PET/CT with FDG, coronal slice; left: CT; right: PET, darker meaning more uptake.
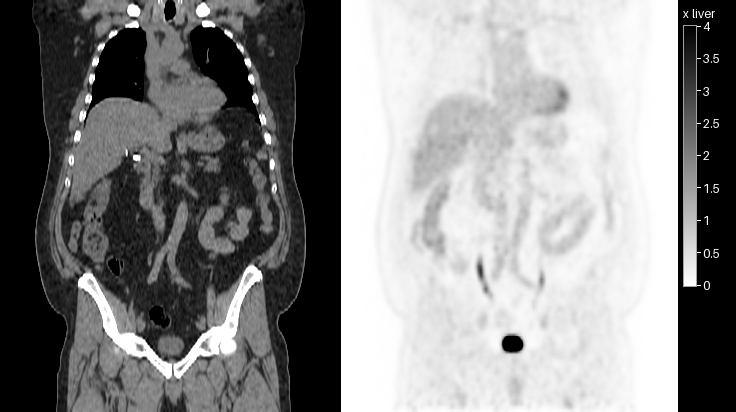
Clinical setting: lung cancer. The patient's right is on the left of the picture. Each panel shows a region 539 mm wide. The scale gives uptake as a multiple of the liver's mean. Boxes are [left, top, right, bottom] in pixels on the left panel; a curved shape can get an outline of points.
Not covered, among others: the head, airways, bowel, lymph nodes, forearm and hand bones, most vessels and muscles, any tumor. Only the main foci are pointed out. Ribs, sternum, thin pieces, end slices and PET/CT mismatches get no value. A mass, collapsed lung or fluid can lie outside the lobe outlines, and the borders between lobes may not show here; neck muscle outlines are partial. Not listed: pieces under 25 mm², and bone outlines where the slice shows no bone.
The plane lies in the middle of the trunk.
| Structure | Location | Uptake |
|---|---|---|
| urinary bladder | [157, 337, 183, 355] | peak over 4 x liver, where the scale ends |
| liver | [69, 97, 171, 208] | mean uptake on this slice 1.0 times the whole liver's mean |
| left lower lobe | [226, 97, 257, 114] | - |
| right lower lobe | outline 95,87 100,87 101,91 112,91 113,94 133,94 134,97 142,97 142,99 133,99 132,96 105,96 104,99 98,99 94,105 90,105 92,91 95,90 | - |
| right middle lobe | [93, 75, 143, 96] | mean uptake 0.3 times the liver's |
| left upper lobe | [191, 28, 251, 99] | mean uptake 0.3 times the liver's |
| right upper lobe | [96, 28, 145, 77] | mean uptake 0.3 times the liver's |
| pancreas | [204, 156, 221, 174] and [152, 169, 161, 180] | mean uptake 0.5 times the liver's |
| spleen | [256, 150, 265, 158] | - |
| stomach | [186, 125, 224, 152] | mean uptake 0.7 times the liver's |
| left thyroid lobe | [174, 6, 184, 24] | - |
| right thyroid lobe | [152, 3, 163, 21] | - |
| myocardium | outline 199,78 213,81 217,87 220,87 225,97 225,102 209,121 192,121 189,114 189,112 194,112 195,115 203,115 204,112 208,112 209,109 213,108 217,99 216,94 213,90 210,90 209,86 199,86 198,83 195,83 | mean uptake 1.3 times the liver's away from the focus |
| left atrium | [168, 84, 193, 108] | mean uptake 1.1 times the liver's |
| right atrium | [149, 84, 183, 121] | mean uptake 0.8 times the liver's |
| left ventricle | [189, 84, 216, 114] | mean uptake 1.0 times the liver's |
| aorta | [157, 37, 183, 65] and [168, 197, 187, 249] | mean uptake 0.8 times the liver's |
| left iliac artery | outline 171,247 175,247 174,267 177,274 188,286 177,283 170,271 168,253 | - |
| left external iliac artery | [200, 315, 204, 324] | - |
| right iliac artery | outline 163,247 168,247 168,249 165,255 162,256 155,280 147,283 155,259 | - |
| right external iliac artery | [137, 315, 141, 320] | - |
| left external iliac or femoral vein | [197, 321, 204, 330] | - |
| right external iliac vein | [138, 321, 144, 330] | - |
| inferior vena cava | [152, 197, 164, 239] and [162, 115, 176, 133] | - |
| portal and splenic vein | outline 134,147 137,147 138,150 141,150 142,147 147,147 152,153 158,153 159,156 162,156 164,161 162,164 161,161 152,161 151,158 147,158 146,155 143,155 142,152 135,152 and [198, 162, 203, 164] | - |
| pulmonary artery | [169, 59, 187, 74] | mean uptake 0.7 times the liver's |
| left gluteus medius | [246, 284, 267, 339] | mean uptake 0.3 times the liver's |
| right gluteus medius | [74, 297, 89, 342] | mean uptake 0.4 times the liver's |
| left gluteus minimus | [240, 293, 250, 330] and [249, 334, 255, 345] | mean uptake 0.3 times the liver's |
| right gluteus minimus | [86, 293, 100, 333] | mean uptake 0.5 times the liver's |
| left iliopsoas | [207, 275, 242, 327] and [227, 350, 244, 380] | mean uptake 0.3 times the liver's |
| right iliopsoas | [102, 287, 134, 333] and [100, 359, 118, 377] | mean uptake 0.4 times the liver's |
| left ilium, acetabulum and pubic bone | outline 252,265 257,272 260,272 261,280 254,280 245,290 243,299 238,306 235,333 226,333 222,337 218,352 212,352 211,355 197,355 180,377 174,377 174,365 176,362 182,362 186,358 195,343 198,342 199,337 202,334 207,334 211,328 222,327 228,317 231,303 238,292 246,268 251,268 | mean uptake 0.4 times the liver's |
| right ilium, acetabulum and pubic bone | outline 83,275 92,275 96,281 98,289 113,315 117,333 133,334 134,337 140,337 141,340 144,340 158,359 170,365 171,374 169,377 165,377 163,371 159,370 157,365 153,364 149,358 145,358 144,355 141,355 140,358 138,355 129,355 126,349 122,349 122,346 115,342 112,336 109,336 103,327 103,315 92,293 88,292 84,286 78,286 78,281 | mean uptake 0.5 times the liver's |
| left clavicle | [197, 3, 208, 15] | - |
| right clavicle | [128, 6, 138, 15] | - |
| left femur | [220, 340, 235, 355] | - |
| right femur | [115, 346, 120, 352] | - |
| right ribs | [126, 22, 137, 27] and [109, 31, 116, 36] and [98, 44, 103, 49] and [92, 56, 97, 65] and [90, 75, 94, 83] and [86, 94, 91, 102] and [80, 112, 85, 121] and [74, 131, 79, 139] and [69, 156, 73, 164] and [65, 178, 68, 186] | - |
| left ribs | [203, 19, 214, 27] and [224, 31, 231, 36] and [237, 44, 243, 52] and [245, 59, 250, 68] and [249, 75, 253, 83] and [252, 94, 257, 105] and [259, 115, 265, 124] and [265, 134, 269, 143] and [270, 159, 274, 168] and [272, 184, 275, 193] | - |
A focus of increased uptake lies in the myocardium, at [220, 94, 223, 96]; peak uptake 2.2 times the liver's mean.
There is also increased uptake at [137, 262, 141, 277] (peak uptake 3.2 times the liver's mean), outside the named organs.